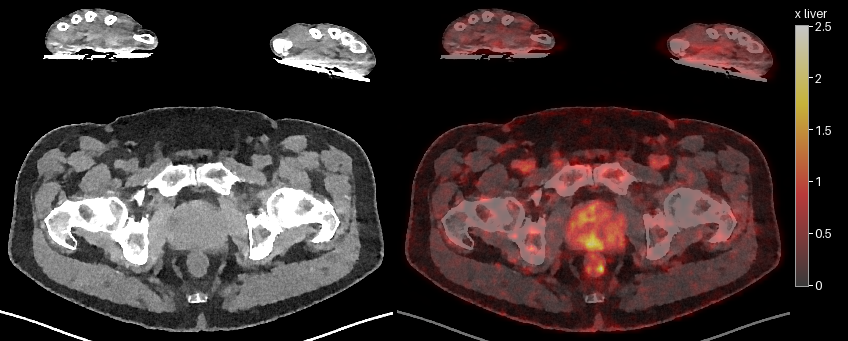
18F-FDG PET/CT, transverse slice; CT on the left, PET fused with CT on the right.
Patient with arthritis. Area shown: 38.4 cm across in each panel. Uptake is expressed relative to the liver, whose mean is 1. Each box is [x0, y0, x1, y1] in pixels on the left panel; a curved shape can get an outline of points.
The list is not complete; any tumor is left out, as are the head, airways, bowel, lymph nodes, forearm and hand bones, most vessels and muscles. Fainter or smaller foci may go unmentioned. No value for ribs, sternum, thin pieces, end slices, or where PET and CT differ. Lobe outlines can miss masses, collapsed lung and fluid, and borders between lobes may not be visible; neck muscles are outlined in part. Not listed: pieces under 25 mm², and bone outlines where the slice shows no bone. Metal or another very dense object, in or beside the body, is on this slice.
Pelvic level.
The left femoral artery is at [263, 156, 270, 164]. Right femoral artery at [114, 160, 124, 167]. The left femoral vein is at [253, 156, 264, 167]. Right femoral vein: [125, 160, 138, 170]. Left gluteus maximus outline 350,236 356,242 355,258 341,275 245,309 231,309 226,304 225,291 250,274 316,259: mean uptake 0.2 times the liver's. Right gluteus maximus, outline 42,245 66,259 104,266 155,286 169,294 172,307 164,312 148,309 59,281 43,269 37,258 37,249, mean uptake 0.2 times the liver's. Left iliopsoas, [279, 157, 312, 188], mean uptake 0.3 times the liver's. Right iliopsoas [83, 165, 112, 188]: mean uptake 0.2 times the liver's. Left ischium, [247, 215, 282, 260], mean uptake 0.3 times the liver's. Left pubic bone [197, 161, 234, 195]: mean uptake 0.7 times the liver's. The right ischium is at [114, 219, 147, 266], mean uptake 0.5 times the liver's. The right pubic bone is at [151, 162, 194, 197], mean uptake 0.5 times the liver's. The coccyx or lowest sacrum is at [189, 293, 205, 301]. Left femur, [267, 188, 340, 243], mean uptake 0.2 times the liver's. The right femur is at [43, 198, 127, 249], mean uptake 0.2 times the liver's.